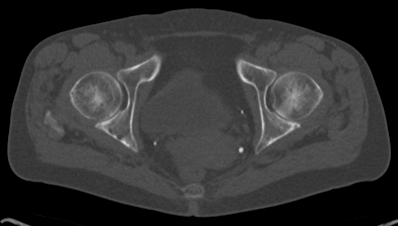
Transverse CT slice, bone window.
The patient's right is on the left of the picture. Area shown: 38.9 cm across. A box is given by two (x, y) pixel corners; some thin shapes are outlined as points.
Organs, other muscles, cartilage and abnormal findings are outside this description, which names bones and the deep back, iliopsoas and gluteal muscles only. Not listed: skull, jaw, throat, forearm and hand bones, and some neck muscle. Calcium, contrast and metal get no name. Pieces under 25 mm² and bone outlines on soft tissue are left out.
The slice passes through the pelvis.
Left hip bone around the acetabulum at outline (236, 58) (275, 71) (277, 81) (267, 86) (264, 98) (267, 108) (294, 118) (300, 125) (258, 153) (254, 150) (261, 137) (258, 95) (236, 73). The right acetabulum, superior pubic ramus and ischium are at outline (154, 54) (161, 55) (160, 71) (152, 81) (144, 82) (138, 88) (133, 106) (132, 134) (137, 143) (137, 151) (134, 151) (97, 128) (96, 123) (99, 118) (107, 117) (117, 109) (121, 111) (127, 105) (127, 89) (117, 79) (117, 71) (144, 62). Coccyx or lowest sacrum: (185, 183)-(201, 198). The left femur is at (271, 71)-(323, 121). Right femur: (69, 71)-(121, 121) and (46, 112)-(61, 132). The left gluteus maximus is at outline (353, 129) (361, 131) (360, 145) (347, 161) (296, 171) (244, 193) (219, 193) (219, 186) (230, 177) (258, 168) (282, 155) (327, 142) (339, 132). Right gluteus maximus: outline (36, 132) (56, 142) (90, 149) (127, 165) (147, 169) (161, 177) (172, 189) (172, 194) (167, 198) (101, 171) (45, 161) (34, 147). The right gluteus medius is at (31, 92)-(50, 130). Left iliopsoas at (273, 43)-(315, 68). The right iliopsoas is at (81, 43)-(115, 64).